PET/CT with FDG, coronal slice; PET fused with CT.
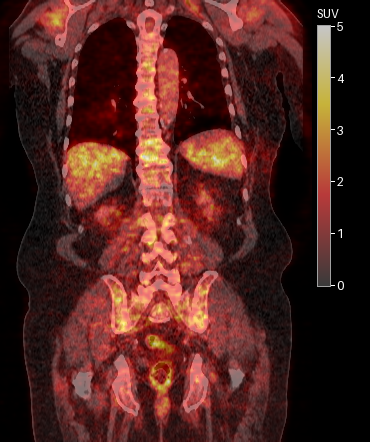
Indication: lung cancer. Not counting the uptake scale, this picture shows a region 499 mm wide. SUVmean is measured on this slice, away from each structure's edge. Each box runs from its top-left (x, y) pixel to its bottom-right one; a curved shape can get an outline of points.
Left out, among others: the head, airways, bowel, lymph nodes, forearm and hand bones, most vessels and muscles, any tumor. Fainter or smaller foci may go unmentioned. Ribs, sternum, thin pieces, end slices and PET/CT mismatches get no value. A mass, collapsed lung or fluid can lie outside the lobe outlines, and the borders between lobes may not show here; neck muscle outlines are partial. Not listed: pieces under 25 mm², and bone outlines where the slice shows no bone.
The plane lies in the back part of the trunk.
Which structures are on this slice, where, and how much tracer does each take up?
Structures:
- Left kidney: (197, 189) to (213, 214)
- Right kidney: (94, 206) to (114, 218)
- Liver: (66, 142) to (126, 209); mean SUV 2.3 away from the focus
- Lower lobe of the left lung: (163, 41) to (229, 143); mean SUV 0.6
- Lower lobe of the right lung: (68, 58) to (135, 158); mean SUV 0.7
- Upper lobe of the left lung: (164, 17) to (215, 57); mean SUV 0.5
- Upper lobe of the right lung: (77, 19) to (135, 83); mean SUV 0.5
- Spleen: (179, 129) to (242, 179); mean SUV 2.6
- Aorta: (157, 49) to (178, 126); mean SUV 1.9
- Left paraspinal muscles: (175, 245) to (201, 271) and (155, 0) to (172, 12); mean SUV 1.6
- Right paraspinal muscles: (121, 258) to (144, 276) and (124, 0) to (143, 16); mean SUV 1.2
- Left gluteus maximus: outline (261, 348) (263, 348) (265, 356) (264, 390) (256, 417) (248, 429) (248, 437) (246, 441) (239, 441) (237, 431) (251, 405) (254, 385) (253, 373) (261, 360); mean SUV 0.8
- Right gluteus maximus: (75, 427) to (85, 441) and (61, 391) to (67, 409)
- Left gluteus medius: (209, 279) to (254, 362); mean SUV 0.9
- Right gluteus medius: (65, 281) to (109, 368); mean SUV 1.1
- Right psoas muscle: (135, 204) to (138, 211)
- Left iliac bone: (192, 270) to (217, 332); mean SUV 2.3
- Left pelvic bone: (182, 354) to (207, 411); mean SUV 1.5
- Right pelvic bone: (112, 354) to (139, 415); mean SUV 1.5
- Right iliac bone: (101, 273) to (128, 332); mean SUV 2.5
- Sacrum: (169, 290) to (191, 329) and (127, 292) to (151, 329) and (149, 303) to (170, 321); mean SUV 2.2
- Left femur: (229, 369) to (242, 387)
- Right femur: (73, 373) to (90, 398); mean SUV 0.5
- Left scapula: outline (207, 0) (213, 0) (221, 4) (225, 4) (229, 0) (237, 0) (235, 14) (242, 22) (242, 25) (232, 31) (226, 11) (212, 5); mean SUV 1.2
- Right scapula: outline (63, 0) (68, 0) (71, 6) (82, 6) (92, 1) (88, 5) (73, 11) (66, 22) (64, 42) (62, 46) (58, 46) (55, 44) (55, 37) (57, 34) (62, 34) (65, 31) (65, 22) (68, 14) (68, 7); mean SUV 1.3
- Vertebrae (parts of 17 levels): (145, 0) to (153, 6) and (165, 6) to (172, 14) and (136, 9) to (161, 20) and (136, 21) to (160, 40) and (138, 41) to (158, 57) and (136, 56) to (156, 72) and (136, 71) to (154, 85) and (134, 84) to (154, 100) and (133, 101) to (156, 117) and (135, 116) to (158, 132) and (135, 131) to (168, 151) and (136, 148) to (171, 169) and (136, 167) to (171, 188) and (141, 189) to (171, 205) and (139, 214) to (154, 242) and (162, 214) to (174, 241) and (140, 230) to (148, 242) and (167, 230) to (176, 242) and (183, 236) to (190, 242) and (145, 242) to (171, 263) and (140, 253) to (144, 259) and (173, 255) to (176, 259) and outline (157, 260) (164, 270) (173, 268) (173, 282) (168, 280) (167, 275) (163, 272) (158, 272) (157, 274) (155, 272) (144, 284) (141, 272) (151, 272) and (175, 270) to (179, 282) and (140, 273) to (142, 282) and (141, 279) to (177, 293); mean SUV 2.4
- Right ribs: (127, 22) to (134, 27) and (87, 24) to (96, 33) and (75, 45) to (79, 51) and (71, 60) to (76, 68) and (69, 77) to (73, 87) and (68, 96) to (72, 106) and (66, 116) to (70, 126) and (63, 139) to (67, 149) and (62, 165) to (65, 177) and (65, 195) to (69, 205) and (77, 227) to (81, 231)
- Left ribs: (204, 22) to (212, 31) and (161, 24) to (166, 29) and (216, 37) to (222, 46) and (219, 52) to (224, 61) and (222, 69) to (227, 78) and (225, 86) to (231, 95) and (229, 105) to (234, 115) and (235, 127) to (240, 138) and (242, 155) to (246, 168) and (244, 189) to (246, 199) and (237, 217) to (239, 224)
A focus of increased uptake lies in the liver, at (84, 161) to (86, 164); SUV up to 4.2 here. A focus of increased uptake lies at the level of the lower neck or upper chest, 15 cm right of the midline, at (54, 19) to (57, 23); SUV up to 3.7 here.
There is increased uptake outside the named organs at (166, 380) to (169, 383) and (151, 343) to (155, 344) (brightest of these: SUV up to 4.7 here).